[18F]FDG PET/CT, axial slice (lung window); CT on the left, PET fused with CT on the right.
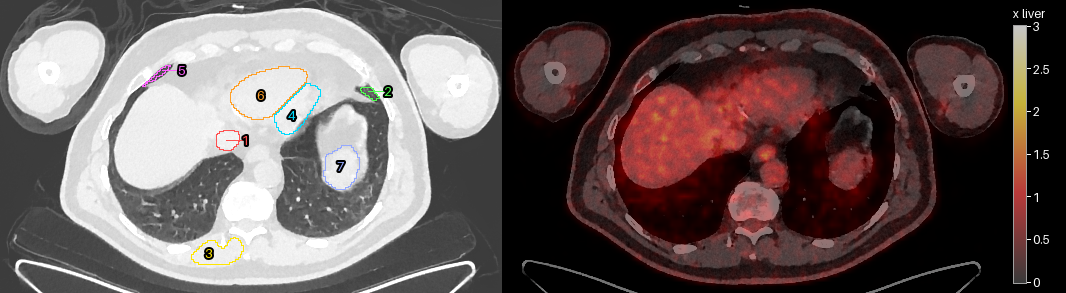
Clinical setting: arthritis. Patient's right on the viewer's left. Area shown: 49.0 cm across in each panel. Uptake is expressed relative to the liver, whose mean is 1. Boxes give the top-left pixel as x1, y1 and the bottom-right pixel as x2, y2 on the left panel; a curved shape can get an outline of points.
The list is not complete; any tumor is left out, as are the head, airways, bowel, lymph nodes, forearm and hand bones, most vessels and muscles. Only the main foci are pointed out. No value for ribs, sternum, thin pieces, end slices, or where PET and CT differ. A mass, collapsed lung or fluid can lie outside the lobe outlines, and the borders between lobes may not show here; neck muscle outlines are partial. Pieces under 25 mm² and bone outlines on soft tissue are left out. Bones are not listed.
Level of the lung bases and upper abdomen.
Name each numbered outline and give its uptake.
1: inferior vena cava, mean uptake 1.0 times the liver's
2: left upper lobe
3: right deep back muscles, mean uptake 0.2 times the liver's
4: myocardium
5: right middle lobe
6: right ventricle, mean uptake 0.7 times the liver's
7: spleen
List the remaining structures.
Liver: x1=114 y1=85 x2=225 y2=189; here 1.0 times the whole liver's mean
Left lower lobe: x1=277 y1=97 x2=388 y2=236; mean uptake 0.2 times the liver's
Right lower lobe: outline 139,87 145,87 125,111 113,136 113,169 123,183 136,190 155,191 181,182 203,160 211,157 233,153 242,162 241,172 222,193 210,229 190,241 166,242 143,232 126,218 111,189 106,169 110,155 108,131 130,94; mean uptake 0.3 times the liver's
Right atrium: x1=225 y1=114 x2=238 y2=127
Aorta: x1=254 y1=160 x2=281 y2=187; mean uptake 0.9 times the liver's
Left deep back muscles: x1=251 y1=237 x2=310 y2=264; mean uptake 0.2 times the liver's